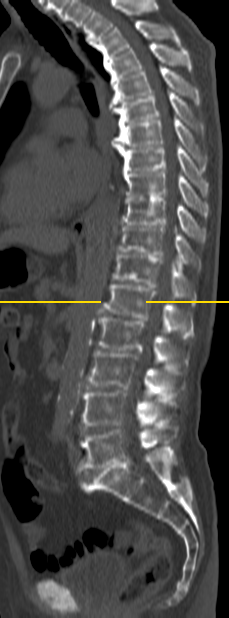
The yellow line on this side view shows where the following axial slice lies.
The slice is at L1.
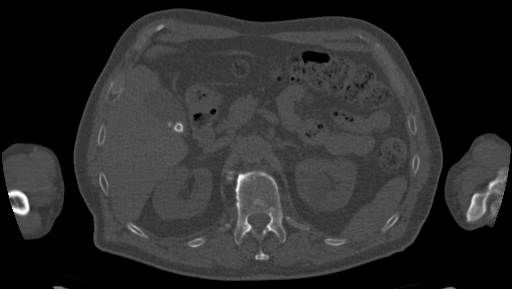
Transverse CT slice, bone window.
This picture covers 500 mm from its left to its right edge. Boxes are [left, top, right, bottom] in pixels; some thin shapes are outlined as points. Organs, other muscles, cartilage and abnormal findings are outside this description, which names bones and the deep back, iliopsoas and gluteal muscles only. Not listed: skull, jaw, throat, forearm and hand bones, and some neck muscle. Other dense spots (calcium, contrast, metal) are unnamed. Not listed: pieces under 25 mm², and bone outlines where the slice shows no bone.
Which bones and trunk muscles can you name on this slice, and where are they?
Anatomy:
Part of T12: [255, 251, 267, 260]
L1 vertebra: [234, 170, 285, 243] and [228, 171, 234, 181]
Left 9th rib: [408, 113, 416, 132]
Left 10th rib: [412, 154, 419, 173]
Left 11th rib: [383, 213, 397, 230]
Left 12th rib: [324, 238, 345, 245]
Right 8th rib: [107, 84, 120, 98]
Right 9th rib: [98, 124, 105, 144]
Right 10th rib: [100, 173, 108, 193]
Right 11th rib: [127, 224, 146, 236]
Right 12th rib: [188, 238, 205, 246]
Left humerus: [467, 169, 506, 220]
Right humerus: [8, 188, 29, 216]
Left deep back muscles: [269, 233, 330, 264]
Right deep back muscles: [181, 236, 253, 264]